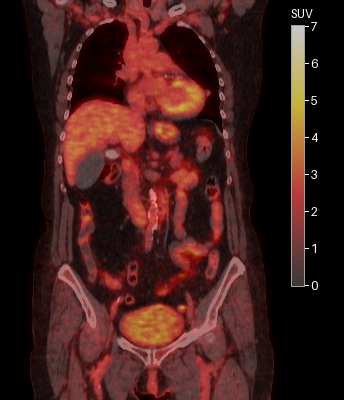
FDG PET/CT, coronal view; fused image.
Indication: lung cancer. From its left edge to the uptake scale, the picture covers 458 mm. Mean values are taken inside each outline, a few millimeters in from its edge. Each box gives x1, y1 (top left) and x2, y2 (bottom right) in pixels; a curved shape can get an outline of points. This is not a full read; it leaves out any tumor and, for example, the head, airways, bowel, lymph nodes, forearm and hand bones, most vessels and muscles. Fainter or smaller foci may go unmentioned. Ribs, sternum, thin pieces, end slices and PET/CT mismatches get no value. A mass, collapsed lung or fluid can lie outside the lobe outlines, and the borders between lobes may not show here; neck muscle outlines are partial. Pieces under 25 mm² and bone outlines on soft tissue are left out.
The plane lies in the middle of the trunk.
On this slice:
Bladder: x1=119 y1=309 x2=183 y2=346; SUV up to 4.5 here
Gallbladder: x1=86 y1=154 x2=102 y2=174; mean SUV 0.3, well below the liver
Liver: x1=63 y1=102 x2=144 y2=188; mean SUV 2.8
Lower lobe of the left lung: x1=198 y1=93 x2=221 y2=131; mean SUV 0.5, well below the liver
Lower lobe of the right lung: outline 89,89 100,89 113,96 115,100 120,101 112,103 99,97 87,99 77,104 70,113 72,93 80,93; mean SUV 0.7, well below the liver
Middle lobe of the right lung: x1=72 y1=70 x2=122 y2=99; mean SUV 0.7, well below the liver
Upper lobe of the left lung: x1=161 y1=26 x2=218 y2=92; mean SUV 0.5, well below the liver
Upper lobe of the right lung: x1=75 y1=21 x2=127 y2=73; mean SUV 0.5, well below the liver
Pancreas: x1=123 y1=167 x2=138 y2=195 and x1=169 y1=151 x2=181 y2=167; mean SUV 1.9, below the liver
Stomach with its contents: x1=154 y1=123 x2=179 y2=145; mean SUV 2.8; in or next to it: SUV up to 4.6 here
Left lobe of the thyroid: x1=147 y1=2 x2=160 y2=20
Right lobe of the thyroid: x1=130 y1=0 x2=146 y2=13; mean SUV 1.7, below the liver
Heart muscle: outline 176,79 191,79 202,89 205,101 202,110 195,117 173,120 172,118 164,117 159,110 159,105 162,105 170,114 186,114 196,106 198,101 196,89 188,83 172,85 172,82; mean SUV 2.1, below the liver
Left atrium: x1=158 y1=89 x2=165 y2=101 and x1=140 y1=82 x2=149 y2=92
Right atrium: x1=127 y1=89 x2=147 y2=106; mean SUV 2.6, similar to the liver
Left ventricle: x1=161 y1=84 x2=197 y2=113; mean SUV 3.4, above the liver
Aorta: x1=135 y1=37 x2=157 y2=74 and x1=147 y1=186 x2=157 y2=227; mean SUV 2.5, similar to the liver
Left iliac artery: x1=185 y1=293 x2=191 y2=306
Right common iliac artery: x1=145 y1=228 x2=152 y2=250
Right iliac artery: x1=117 y1=296 x2=121 y2=301
Left external iliac vein: x1=186 y1=307 x2=191 y2=320
Right external iliac vein: x1=110 y1=304 x2=116 y2=318
IVC: x1=131 y1=105 x2=144 y2=124 and x1=141 y1=228 x2=143 y2=231; mean SUV 2.3, below the liver
Portal or splenic vein: x1=166 y1=151 x2=172 y2=157 and x1=109 y1=142 x2=114 y2=143
Pulmonary artery: x1=150 y1=54 x2=169 y2=71; mean SUV 2.7, similar to the liver
Left gluteus medius: x1=234 y1=277 x2=250 y2=327; mean SUV 1.0
Right gluteus medius: x1=50 y1=291 x2=65 y2=332; mean SUV 0.8
Left gluteus minimus: x1=222 y1=286 x2=236 y2=332; mean SUV 0.9
Right gluteus minimus: x1=63 y1=282 x2=80 y2=325; mean SUV 1.0
Left iliopsoas muscle: outline 224,270 221,285 208,305 202,322 196,324 192,318 196,305 216,283 and x1=203 y1=340 x2=224 y2=362; mean SUV 0.9
Right iliopsoas muscle: outline 80,282 103,305 107,312 107,329 100,336 95,312 87,301 and x1=81 y1=344 x2=99 y2=360; mean SUV 1.0
Left iliac bone, acetabulum and pubis: outline 232,258 237,258 242,263 243,271 230,282 226,289 216,312 215,324 205,327 201,334 186,345 177,346 166,354 158,366 154,366 152,361 155,349 168,346 183,333 190,332 204,324 210,304 221,287; mean SUV 1.3
Right iliac bone: outline 62,265 67,265 72,272 90,305 95,318 94,327 91,327 87,322 86,314 74,289 66,281 59,278 57,274; mean SUV 1.4
Right pubis: outline 118,339 124,339 133,346 149,351 149,364 145,366 141,358 135,353 122,348 117,341; mean SUV 1.2
Left clavicle: x1=169 y1=4 x2=184 y2=15; mean SUV 0.9
Right clavicle: x1=103 y1=0 x2=114 y2=6
Left femur: x1=204 y1=332 x2=214 y2=343
Right humerus: x1=56 y1=0 x2=67 y2=4
Right ribs: x1=100 y1=19 x2=112 y2=24 and x1=86 y1=30 x2=92 y2=36 and x1=76 y1=44 x2=81 y2=50 and x1=71 y1=60 x2=75 y2=67 and x1=67 y1=75 x2=71 y2=85 and x1=67 y1=93 x2=70 y2=99 and x1=64 y1=111 x2=67 y2=118 and x1=60 y1=132 x2=64 y2=139 and x1=58 y1=156 x2=60 y2=162 and x1=60 y1=184 x2=64 y2=190
Left ribs: x1=177 y1=23 x2=188 y2=27 and x1=199 y1=37 x2=204 y2=43 and x1=210 y1=51 x2=213 y2=57 and x1=215 y1=65 x2=219 y2=71 and x1=218 y1=79 x2=223 y2=85 and x1=219 y1=93 x2=223 y2=101 and x1=220 y1=111 x2=224 y2=118 and x1=222 y1=130 x2=226 y2=138 and x1=226 y1=151 x2=229 y2=157 and x1=227 y1=177 x2=230 y2=183
Increased uptake in or close to the bladder lies at x1=138 y1=321 x2=142 y2=322; SUV up to 4.5 here.